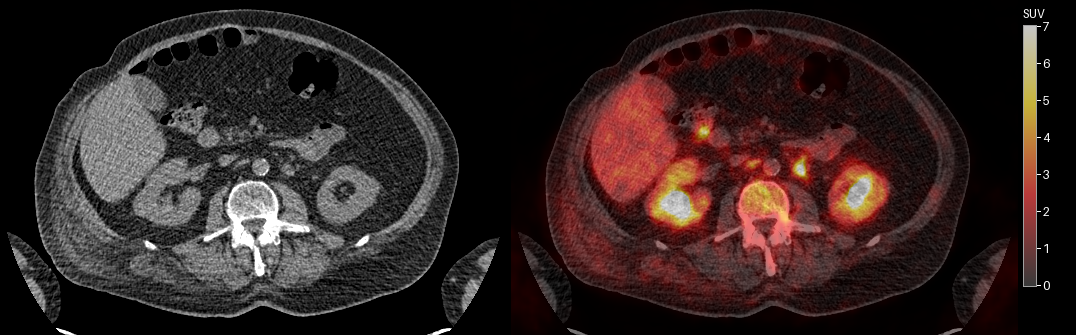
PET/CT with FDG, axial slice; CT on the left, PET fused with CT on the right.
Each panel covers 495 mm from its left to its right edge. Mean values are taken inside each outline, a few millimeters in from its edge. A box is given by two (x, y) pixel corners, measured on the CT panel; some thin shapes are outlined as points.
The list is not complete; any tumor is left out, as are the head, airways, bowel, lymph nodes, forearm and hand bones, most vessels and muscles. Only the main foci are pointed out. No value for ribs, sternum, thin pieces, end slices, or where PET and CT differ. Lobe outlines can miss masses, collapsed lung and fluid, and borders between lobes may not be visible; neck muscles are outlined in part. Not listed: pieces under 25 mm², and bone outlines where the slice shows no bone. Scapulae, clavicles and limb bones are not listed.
Abdominal level.
Gallbladder (133, 75)-(164, 110): SUVmean 1.7. Left kidney (316, 165)-(378, 222): SUVmean 3.9. The right kidney is at (133, 157)-(200, 225), SUVmean 5.7. The liver is at (79, 75)-(164, 201), SUVmean 2.4. The pancreas is at (226, 128)-(248, 139). The aorta is at (252, 159)-(268, 174), SUVmean 1.6. Inferior vena cava at (219, 154)-(235, 165). The left deep back muscles are at (266, 235)-(326, 285), SUVmean 0.8. Right deep back muscles (187, 242)-(251, 285): SUVmean 0.6. Left psoas (276, 185)-(306, 221): SUVmean 1.1. The right psoas is at (207, 191)-(223, 228), SUVmean 0.7. Vertebrae (parts of two levels), outline (245, 182) (266, 184) (278, 202) (276, 218) (309, 230) (280, 230) (279, 243) (276, 244) (263, 227) (267, 219) (253, 216) (239, 222) (242, 230) (235, 247) (231, 246) (230, 230) (204, 241) (204, 237) (231, 226) (228, 197) (234, 187) and (240, 231)-(252, 246) and (259, 231)-(272, 243) and (254, 248)-(264, 275), SUVmean 3.6. The right rib is at (145, 242)-(154, 248). Left rib at (358, 235)-(368, 244).
Increased uptake in or close to the left kidney lies at (328, 174)-(362, 216); peak above SUV 7, the top of the scale. On PET there is increased uptake at (142, 169)-(188, 225), in or next to the right kidney (peak above SUV 7, the top of the scale).
There is increased uptake outside the named organs at (283, 158)-(294, 177) and (187, 126)-(197, 137) (brightest of these: peak above SUV 7, the top of the scale).